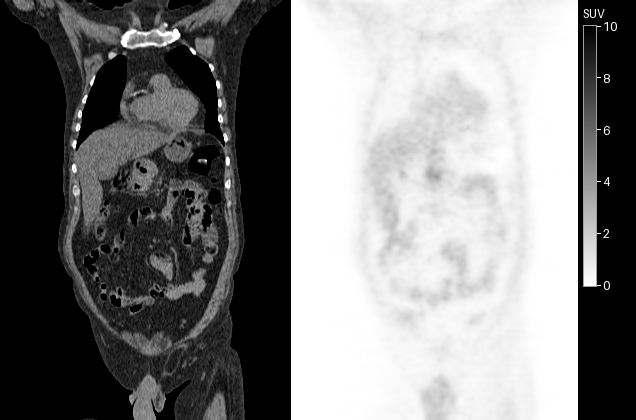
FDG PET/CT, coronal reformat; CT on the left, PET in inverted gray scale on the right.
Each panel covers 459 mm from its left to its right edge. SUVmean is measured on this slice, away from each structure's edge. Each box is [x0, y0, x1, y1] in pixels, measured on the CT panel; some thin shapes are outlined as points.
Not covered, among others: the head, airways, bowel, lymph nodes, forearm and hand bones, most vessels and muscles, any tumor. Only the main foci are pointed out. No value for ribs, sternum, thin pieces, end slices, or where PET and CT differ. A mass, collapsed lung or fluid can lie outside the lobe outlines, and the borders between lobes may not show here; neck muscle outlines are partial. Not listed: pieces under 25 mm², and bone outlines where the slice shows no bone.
The plane lies in the front part of the trunk.
Gallbladder: [101, 169, 116, 179]. Liver outline 117,124 127,127 151,127 158,133 165,133 166,135 172,133 174,136 170,141 161,143 153,151 149,151 144,155 136,156 135,158 131,158 129,155 129,158 128,156 123,164 118,164 115,168 101,175 98,180 102,189 99,209 89,224 85,224 81,186 79,174 77,173 77,148 94,131 101,131: mean SUV 1.7. Lower lobe of the left lung: [216, 135, 223, 143]. Lower lobe of the right lung: [77, 135, 86, 145] and [97, 124, 106, 128]. Middle lobe of the right lung, [79, 84, 123, 136], mean SUV 0.4, well below the liver. The upper lobe of the left lung is at outline 180,47 184,47 209,69 210,76 214,82 215,98 217,99 215,111 217,112 217,125 221,134 214,134 205,130 207,111 203,101 180,78 176,71 166,63 166,54, mean SUV 0.3, well below the liver. Upper lobe of the right lung, [91, 56, 125, 89], mean SUV 0.4, well below the liver. Pancreas, [141, 174, 151, 188], mean SUV 2.6, above the liver. Stomach with its contents [164, 137, 191, 162] and [142, 159, 155, 173]: mean SUV 0.7, below the liver. Heart muscle [159, 88, 198, 128]: mean SUV 1.3, below the liver. Right atrium, [119, 84, 134, 119], mean SUV 1.1, below the liver. Left ventricle [168, 94, 193, 123]: mean SUV 1.6, similar to the liver. The right ventricle is at [135, 75, 170, 125], mean SUV 1.5, similar to the liver. Sternum: [126, 30, 164, 46]. The right ribs are at [91, 77, 94, 85] and [82, 96, 86, 104] and [79, 111, 81, 117] and [76, 124, 79, 130] and [73, 141, 76, 147] and [72, 165, 76, 171] and [73, 186, 76, 194]. Left ribs at [189, 49, 194, 55] and [209, 64, 212, 70] and [215, 81, 218, 89] and [218, 99, 220, 106] and [218, 116, 221, 123] and [223, 133, 226, 140] and [225, 157, 229, 164] and [225, 180, 229, 188].